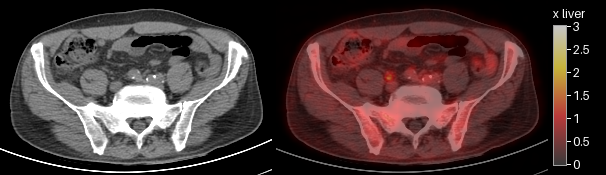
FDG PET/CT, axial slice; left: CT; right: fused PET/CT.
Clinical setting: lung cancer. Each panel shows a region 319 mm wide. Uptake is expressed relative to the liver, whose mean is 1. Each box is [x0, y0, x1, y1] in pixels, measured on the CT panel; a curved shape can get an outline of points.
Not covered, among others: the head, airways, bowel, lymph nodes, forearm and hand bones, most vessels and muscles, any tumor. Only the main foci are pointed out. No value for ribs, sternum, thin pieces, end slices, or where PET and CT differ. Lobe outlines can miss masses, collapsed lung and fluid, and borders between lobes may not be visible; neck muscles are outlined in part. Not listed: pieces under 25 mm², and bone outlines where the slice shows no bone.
Pelvis.
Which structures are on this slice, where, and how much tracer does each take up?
| Structure | Location | Uptake |
|---|---|---|
| left common iliac artery | [147, 73, 163, 81] | - |
| right common iliac artery | [127, 70, 137, 81] | - |
| left iliac vein | [147, 78, 161, 86] | - |
| right iliac vein | [110, 81, 120, 91] | - |
| left paraspinal muscles | [144, 134, 171, 155] | about 0.4 x liver |
| right paraspinal muscles | [108, 136, 135, 157] | about 0.4 x liver |
| left gluteus maximus | [191, 129, 208, 141] | - |
| right gluteus maximus | [52, 127, 87, 150] | about 0.4 x liver |
| left gluteus medius | outline 242,67 246,68 246,78 233,104 209,123 196,127 194,120 199,109 223,90 | about 0.4 x liver |
| right gluteus medius | outline 26,75 74,115 81,123 82,130 35,113 28,105 23,91 22,80 | about 0.5 x liver |
| left psoas muscle | [166, 64, 191, 91] | about 0.4 x liver |
| left iliacus muscle | outline 225,67 224,77 219,83 196,97 186,98 186,95 198,83 217,77 | about 0.4 x liver |
| right iliopsoas muscle | [47, 70, 106, 103] | about 0.5 x liver |
| left iliac bone | outline 232,41 240,45 246,55 241,57 235,75 196,107 184,146 177,150 172,135 184,102 202,98 223,81 228,69 229,43 | about 0.8 x liver |
| right iliac bone | outline 37,43 42,45 43,68 50,86 75,106 90,104 91,115 106,139 102,153 94,151 78,114 44,87 38,78 31,51 32,46 | about 0.9 x liver |
| sacrum | [91, 100, 181, 147] | about 0.9 x liver |
| vertebra | [123, 86, 162, 101] | - |